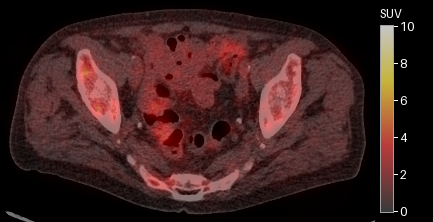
18F-FDG PET/CT, axial slice; PET fused with CT.
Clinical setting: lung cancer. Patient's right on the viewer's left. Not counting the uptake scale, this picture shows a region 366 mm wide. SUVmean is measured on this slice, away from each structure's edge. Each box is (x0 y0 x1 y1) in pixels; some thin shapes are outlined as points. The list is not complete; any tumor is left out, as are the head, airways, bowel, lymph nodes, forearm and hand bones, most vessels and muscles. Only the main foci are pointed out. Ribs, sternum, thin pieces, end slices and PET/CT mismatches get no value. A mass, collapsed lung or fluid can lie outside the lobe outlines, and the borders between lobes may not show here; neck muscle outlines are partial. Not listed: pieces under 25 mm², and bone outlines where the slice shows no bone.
Pelvic level.
| Structure | Location | Uptake |
|---|---|---|
| left iliac artery | (240 59 249 73) | - |
| right external iliac artery | (132 54 140 66) | - |
| left external iliac vein | (235 74 248 96) | - |
| right external iliac vein | (129 67 140 87) | - |
| left gluteus maximus | outline 334,137 340,137 345,147 336,161 289,173 254,189 238,189 284,151 302,147 312,139 | SUVmean 0.9 |
| right gluteus maximus | outline 33,128 50,136 77,139 106,151 139,177 142,189 92,167 43,155 30,144 29,134 | SUVmean 0.8 |
| left gluteus medius | (278 67 349 146) | SUVmean 1.0 |
| right gluteus medius | (29 67 72 135) and (90 133 102 141) | SUVmean 1.1 |
| left gluteus minimus | outline 312,59 319,60 323,67 319,96 296,123 287,126 306,93 307,62 | SUVmean 0.9 |
| right gluteus minimus | outline 58,57 66,60 72,90 88,108 94,121 75,112 53,87 50,73 | SUVmean 1.1 |
| left iliopsoas | (249 39 308 86) | SUVmean 1.3 |
| right iliopsoas | (70 37 129 81) | SUVmean 1.2 |
| left ilium | (260 54 300 136) | SUVmean 2.4 |
| right ilium | (76 50 120 132) and (127 156 132 163) | SUVmean 2.4 outside the foci |
| sacrum | (140 167 239 200) | SUVmean 1.6 |
A focus of increased uptake lies in the right ilium, at (81 67 89 77); peak SUV 4.9 in this picture. A focus of increased uptake lies in the right ilium, at (95 106 100 110); peak SUV 4.3 in this picture.